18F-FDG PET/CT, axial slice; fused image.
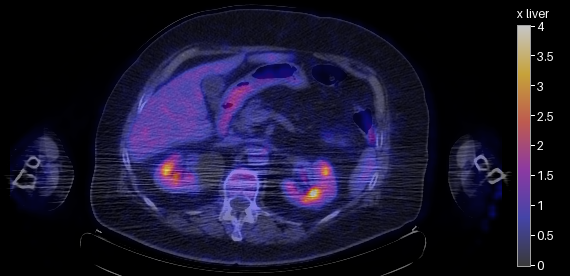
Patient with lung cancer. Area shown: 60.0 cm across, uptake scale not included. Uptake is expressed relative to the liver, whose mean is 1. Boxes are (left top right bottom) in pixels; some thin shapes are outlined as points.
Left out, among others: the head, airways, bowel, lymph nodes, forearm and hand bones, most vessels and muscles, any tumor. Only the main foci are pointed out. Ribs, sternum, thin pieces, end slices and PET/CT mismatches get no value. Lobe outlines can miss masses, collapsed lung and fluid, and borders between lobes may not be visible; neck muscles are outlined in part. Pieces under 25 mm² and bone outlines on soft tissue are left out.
Abdomen.
The gallbladder is at (202 75 223 98), mean uptake 0.5 times the liver's. Left kidney, (280 161 336 207), mean uptake 1.7 times the liver's. Right kidney (154 155 205 192): mean uptake 1.6 times the liver's. Liver, (129 54 243 162) and (248 53 288 62), mean uptake on this slice 1.1 times the whole liver's mean. Pancreas: (236 99 260 130). Spleen, (348 148 375 195), mean uptake 0.8 times the liver's. Stomach (229 61 309 99): mean uptake 1.0 times the liver's. The aorta is at (248 148 267 163), mean uptake 0.9 times the liver's. The inferior vena cava is at (223 136 241 145). The portal and splenic vein is at outline 261,109 281,114 287,118 293,126 293,131 288,130 272,117 258,122 252,121 252,116. The left deep back muscles are at (244 218 297 243), mean uptake 0.4 times the liver's. Right deep back muscles, (171 215 230 236), mean uptake 0.4 times the liver's. Vertebrae (parts of two levels), (218 169 268 222) and (225 214 249 240), mean uptake 1.1 times the liver's. The right ribs are at (138 96 145 111) and (123 149 129 169) and (144 197 155 209) and (186 209 202 215). The left ribs are at (376 134 382 147) and (369 174 377 189) and (320 210 339 222) and (284 219 296 225).
Increased uptake in or close to the left kidney lies at (302 187 321 202) and (321 165 329 175); brightest of these: peak over 4 x liver, where the scale ends. Increased uptake in or close to the right kidney lies at (161 162 179 183); peak uptake 3.3 times the liver's mean.